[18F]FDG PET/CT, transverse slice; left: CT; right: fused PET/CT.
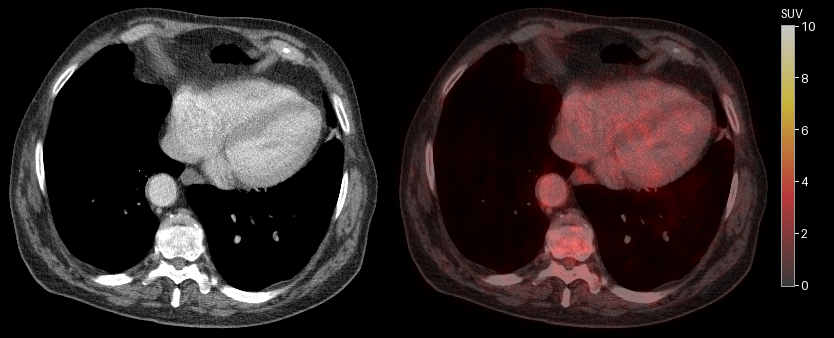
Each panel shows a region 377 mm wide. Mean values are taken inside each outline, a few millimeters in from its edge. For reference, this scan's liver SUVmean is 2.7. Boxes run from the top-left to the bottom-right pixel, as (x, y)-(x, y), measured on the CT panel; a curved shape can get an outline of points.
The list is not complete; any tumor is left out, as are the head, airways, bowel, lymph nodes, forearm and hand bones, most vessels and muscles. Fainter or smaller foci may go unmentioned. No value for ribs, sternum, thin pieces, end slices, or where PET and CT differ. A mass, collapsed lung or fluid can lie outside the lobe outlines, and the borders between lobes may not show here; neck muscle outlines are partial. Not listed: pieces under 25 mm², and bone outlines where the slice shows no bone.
The slice passes through the chest.
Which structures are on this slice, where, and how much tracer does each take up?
[{"structure": "lower lobe of the left lung", "location": "(187, 141)-(342, 289)", "uptake": "mean SUV 0.6, well below the liver"}, {"structure": "lower lobe of the right lung", "location": "(44, 83)-(183, 271)", "uptake": "mean SUV 0.4, well below the liver"}, {"structure": "middle lobe of the right lung", "location": "(63, 46)-(131, 91)", "uptake": "mean SUV 0.3, well below the liver"}, {"structure": "upper lobe of the left lung", "location": "(324, 96)-(336, 126)"}, {"structure": "heart muscle", "location": "outline (298, 96) (308, 99) (323, 116) (322, 137) (308, 162) (290, 178) (268, 188) (244, 188) (232, 182) (231, 173) (268, 175) (290, 163) (311, 138) (315, 115) (303, 106) (272, 112) (222, 154) (218, 151) (220, 136) (255, 107)", "uptake": "mean SUV 1.7, below the liver"}, {"structure": "left atrium", "location": "(212, 159)-(226, 172)"}, {"structure": "right atrium", "location": "(169, 92)-(216, 158)", "uptake": "mean SUV 1.8, below the liver"}, {"structure": "left ventricle", "location": "(221, 107)-(314, 175)", "uptake": "mean SUV 1.9, below the liver"}, {"structure": "right ventricle", "location": "(198, 78)-(299, 137)", "uptake": "mean SUV 1.7, below the liver"}, {"structure": "aorta", "location": "(147, 176)-(177, 206)", "uptake": "mean SUV 2.1, below the liver"}, {"structure": "IVC", "location": "(161, 133)-(193, 162)"}, {"structure": "left paraspinal muscles", "location": "(183, 284)-(226, 309)", "uptake": "mean SUV 0.9"}, {"structure": "right paraspinal muscles", "location": "(123, 281)-(170, 302)", "uptake": "mean SUV 0.8"}, {"structure": "vertebrae (parts of two levels)", "location": "(158, 226)-(202, 260) and (143, 264)-(210, 292) and (172, 287)-(179, 306)", "uptake": "mean SUV 2.7"}, {"structure": "right ribs", "location": "(52, 67)-(74, 94) and (37, 143)-(43, 192) and (97, 273)-(132, 285)"}, {"structure": "left ribs", "location": "(334, 96)-(348, 132) and (335, 173)-(347, 218) and (211, 277)-(217, 285) and (220, 286)-(276, 302)"}]